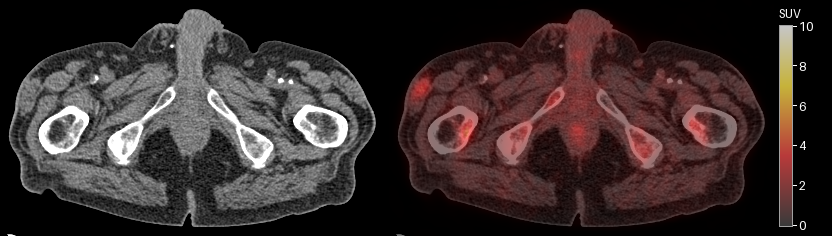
PET/CT with FDG, axial view; left: CT; right: fused PET/CT.
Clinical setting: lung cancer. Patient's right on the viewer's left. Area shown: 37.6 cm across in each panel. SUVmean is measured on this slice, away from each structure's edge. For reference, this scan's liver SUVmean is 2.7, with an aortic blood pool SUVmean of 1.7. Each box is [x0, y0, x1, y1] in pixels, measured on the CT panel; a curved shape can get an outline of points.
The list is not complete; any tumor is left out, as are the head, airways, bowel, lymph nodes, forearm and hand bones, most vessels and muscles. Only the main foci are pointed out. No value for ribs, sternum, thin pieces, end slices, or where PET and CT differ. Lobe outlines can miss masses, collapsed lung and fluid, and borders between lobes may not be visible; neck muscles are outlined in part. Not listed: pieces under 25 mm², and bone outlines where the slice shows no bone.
Pelvis.
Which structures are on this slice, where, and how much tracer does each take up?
Structures:
- Left gluteus maximus: [217, 160, 335, 209]; SUVmean 0.9
- Right gluteus maximus: [49, 160, 165, 204]; SUVmean 0.9
- Left iliopsoas: [289, 88, 310, 107]; SUVmean 1.5
- Right iliopsoas: [66, 88, 90, 107]; SUVmean 1.2
- Left inferior pubic (ischiopubic) ramus and ischium: outline 208,90 218,93 242,125 270,140 273,146 264,166 252,166 243,152 239,136 209,104; SUVmean 2.0
- Right inferior pubic (ischiopubic) ramus and ischium: outline 169,87 173,87 173,99 145,120 127,163 117,163 108,146 109,137 129,123 142,119; SUVmean 2.1
- Left femur: [293, 105, 347, 148]; SUVmean 1.4
- Right femur: [38, 106, 88, 153]; SUVmean 1.5